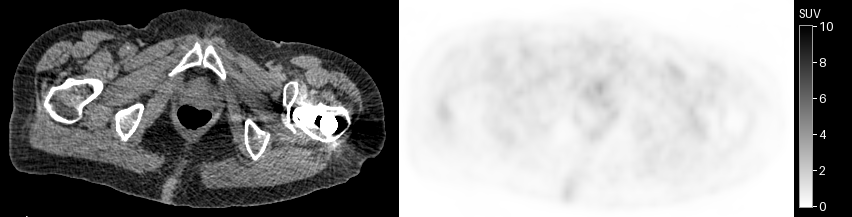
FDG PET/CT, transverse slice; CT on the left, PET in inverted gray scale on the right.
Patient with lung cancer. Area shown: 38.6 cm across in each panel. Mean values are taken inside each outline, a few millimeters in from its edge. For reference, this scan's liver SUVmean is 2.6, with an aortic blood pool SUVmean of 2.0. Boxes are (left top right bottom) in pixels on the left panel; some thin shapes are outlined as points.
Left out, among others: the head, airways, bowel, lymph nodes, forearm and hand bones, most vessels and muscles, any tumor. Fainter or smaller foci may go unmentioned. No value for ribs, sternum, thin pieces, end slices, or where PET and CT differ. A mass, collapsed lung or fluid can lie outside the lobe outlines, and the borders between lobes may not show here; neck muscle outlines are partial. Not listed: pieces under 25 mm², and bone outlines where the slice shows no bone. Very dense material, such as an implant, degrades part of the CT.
The slice passes through the pelvis.
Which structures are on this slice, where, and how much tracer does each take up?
| Structure | Location | Uptake |
|---|---|---|
| left gluteus maximus | (203 150 327 188) | SUVmean about 0.7 |
| right gluteus maximus | (34 121 158 171) | SUVmean about 0.6 |
| right iliopsoas | (86 50 112 74) | SUVmean about 1.3 |
| left ischium | (245 120 269 160) | SUVmean about 1.0 |
| left pubic bone | (203 44 225 80) | SUVmean about 1.3 |
| right ischium | (116 104 142 140) | SUVmean about 0.9 |
| right pubic bone | (170 44 201 75) | SUVmean about 1.3 |
| left femur | (292 103 348 144) | SUVmean about 0.6 |
| right femur | (44 78 103 123) | SUVmean about 0.6 |